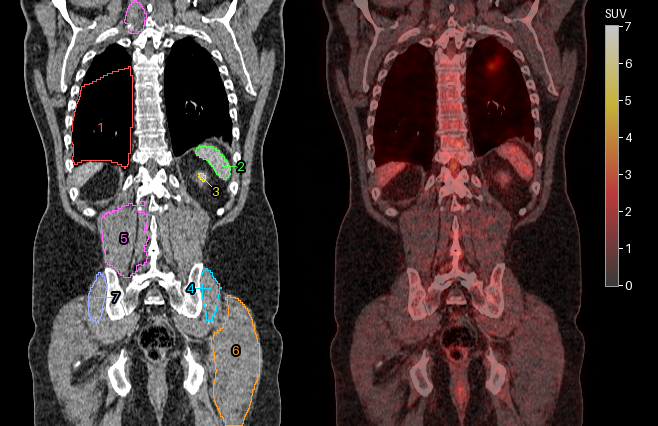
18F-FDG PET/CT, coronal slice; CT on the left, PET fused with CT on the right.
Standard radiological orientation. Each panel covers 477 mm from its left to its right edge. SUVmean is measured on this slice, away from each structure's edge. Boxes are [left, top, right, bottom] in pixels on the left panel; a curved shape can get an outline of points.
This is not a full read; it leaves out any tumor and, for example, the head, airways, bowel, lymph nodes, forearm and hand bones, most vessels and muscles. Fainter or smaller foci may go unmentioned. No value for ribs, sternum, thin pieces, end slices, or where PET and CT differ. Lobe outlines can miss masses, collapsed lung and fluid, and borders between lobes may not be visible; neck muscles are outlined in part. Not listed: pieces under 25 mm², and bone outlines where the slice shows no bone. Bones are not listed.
The plane lies in the back part of the trunk.
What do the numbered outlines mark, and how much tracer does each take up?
1: right lower lobe, SUVmean 0.5
2: spleen, SUVmean 1.9
3: left kidney
4: left gluteus medius, SUVmean 0.8
5: right deep back muscles, SUVmean 0.7
6: left gluteus maximus, SUVmean 0.7
7: right gluteus medius, SUVmean 0.6
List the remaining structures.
Liver: [75, 163, 101, 185]; SUVmean 2.0
Left lower lobe: [164, 38, 231, 155]; SUVmean 0.6
Right upper lobe: [82, 45, 130, 85]; SUVmean 0.7
Left deep back muscles: [158, 201, 204, 271] and [153, 0, 172, 25]; SUVmean 0.8
Right gluteus maximus: [51, 297, 95, 425]; SUVmean 0.6